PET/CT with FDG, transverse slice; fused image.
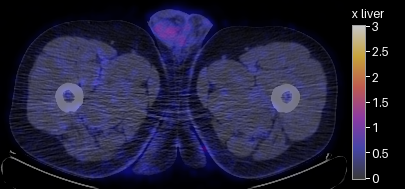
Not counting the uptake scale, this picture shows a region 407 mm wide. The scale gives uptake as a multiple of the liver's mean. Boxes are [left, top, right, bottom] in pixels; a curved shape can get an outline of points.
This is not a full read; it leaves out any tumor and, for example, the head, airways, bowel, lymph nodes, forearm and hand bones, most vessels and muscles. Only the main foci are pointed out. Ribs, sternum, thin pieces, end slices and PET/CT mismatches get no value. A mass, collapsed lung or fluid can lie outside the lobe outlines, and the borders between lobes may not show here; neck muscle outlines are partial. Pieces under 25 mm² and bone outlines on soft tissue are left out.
Upper thighs.
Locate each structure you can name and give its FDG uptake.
The left gluteus maximus is at [260, 132, 282, 156]. Right gluteus maximus [67, 127, 102, 157]: mean uptake 0.2 times the liver's. The left femur is at [271, 84, 299, 112], mean uptake 0.2 times the liver's. Right femur, [55, 83, 83, 112], mean uptake 0.3 times the liver's.